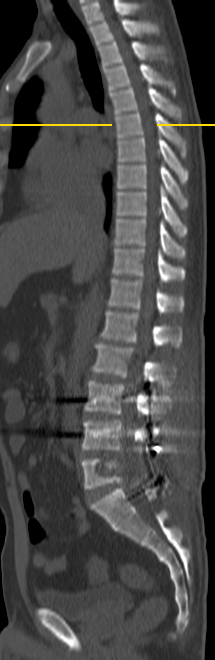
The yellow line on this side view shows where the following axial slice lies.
The line runs through the body of T6.
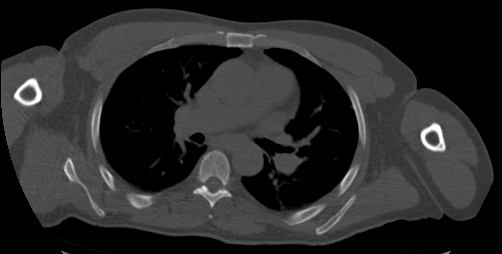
CT, axial slice, bone window.
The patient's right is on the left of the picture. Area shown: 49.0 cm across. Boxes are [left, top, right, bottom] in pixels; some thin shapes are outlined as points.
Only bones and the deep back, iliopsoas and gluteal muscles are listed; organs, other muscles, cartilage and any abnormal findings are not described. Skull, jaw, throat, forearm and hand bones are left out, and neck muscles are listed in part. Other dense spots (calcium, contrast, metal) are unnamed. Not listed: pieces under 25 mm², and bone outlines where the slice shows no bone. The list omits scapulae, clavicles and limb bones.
Labeled structures:
T6 vertebra: [198, 150, 229, 185] and [193, 186, 231, 206]
Left 3rd rib: [300, 50, 319, 64]
Left 4th rib: outline 351,90 356,94 364,118 364,146 360,140 357,116 349,95
Left 5th rib: [338, 167, 357, 195]
Left 6th rib: [284, 205, 322, 224]
Right 3rd rib: [144, 39, 176, 53]
Right 4th rib: [92, 101, 100, 150]
Right 5th rib: [100, 167, 114, 189]
Right 6th rib: [129, 195, 153, 207]
Sternum: [225, 32, 255, 46]
Left deep back muscles: [217, 201, 253, 226]
Right deep back muscles: [171, 196, 207, 221]